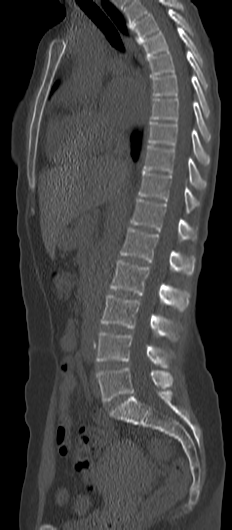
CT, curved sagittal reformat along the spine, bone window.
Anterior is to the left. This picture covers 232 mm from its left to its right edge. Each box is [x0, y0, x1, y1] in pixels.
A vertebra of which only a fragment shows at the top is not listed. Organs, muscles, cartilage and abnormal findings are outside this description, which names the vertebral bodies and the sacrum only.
T3 at [125, 3, 143, 21]. T4 at [134, 16, 156, 36]. T5 at [142, 35, 165, 54]. T6: [150, 54, 173, 74]. The T7 vertebra is at [153, 75, 177, 95]. The T8 vertebra is at [153, 100, 177, 119]. The T9 vertebra is at [150, 122, 177, 144]. T10 at [145, 147, 174, 170]. T11 at [140, 174, 171, 198]. The T12 vertebra is at [133, 199, 165, 228]. The L1 vertebra is at [122, 230, 157, 259]. The L2 vertebra is at [112, 263, 147, 292]. L3: [102, 295, 138, 327]. The L4 vertebra is at [97, 333, 131, 360]. L5: [97, 369, 133, 400]. Sacrum and coccyx: [109, 389, 200, 510].